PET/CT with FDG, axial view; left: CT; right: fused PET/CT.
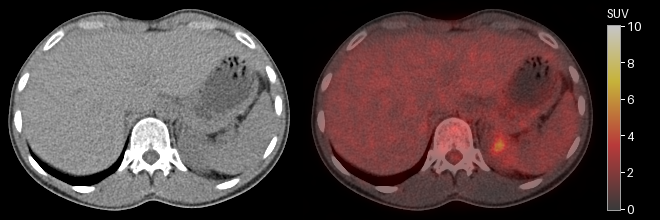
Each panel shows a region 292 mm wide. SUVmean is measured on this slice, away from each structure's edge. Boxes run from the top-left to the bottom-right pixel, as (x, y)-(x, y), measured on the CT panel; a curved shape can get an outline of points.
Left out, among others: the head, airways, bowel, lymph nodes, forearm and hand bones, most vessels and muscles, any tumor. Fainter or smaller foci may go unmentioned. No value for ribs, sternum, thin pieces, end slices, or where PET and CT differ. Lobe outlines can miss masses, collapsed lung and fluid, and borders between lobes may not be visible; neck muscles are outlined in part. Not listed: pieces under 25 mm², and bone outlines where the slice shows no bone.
Lower chest and upper abdomen.
| Structure | Location | Uptake |
|---|---|---|
| liver | (23, 31)-(236, 175) | mean SUV 1.8 |
| lower lobe of the right lung | outline (122, 152) (123, 156) (113, 172) (92, 184) (84, 185) (70, 184) (57, 178) (47, 172) (36, 159) (63, 176) (83, 179) (110, 168) | - |
| spleen | (199, 92)-(273, 173) | mean SUV 1.9 |
| stomach with its contents | (182, 54)-(258, 131) | mean SUV 1.4; within 1 cm of its outline or inside it: SUV up to 4.8 here |
| aorta | (154, 100)-(178, 118) | mean SUV 1.5 |
| IVC | (125, 100)-(139, 108) | - |
| left paraspinal muscles | (156, 173)-(212, 199) | mean SUV 0.5 |
| right paraspinal muscles | (97, 174)-(147, 199) | mean SUV 0.6 |
| vertebra | (131, 117)-(170, 175) | mean SUV 2.4 |
| right ribs | (45, 32)-(62, 48) and (19, 74)-(27, 88) and (14, 111)-(19, 130) and (117, 151)-(131, 170) and (28, 156)-(44, 173) and (73, 186)-(93, 192) | - |
| left ribs | (236, 32)-(253, 47) and (267, 66)-(273, 79) and (276, 96)-(281, 113) and (265, 137)-(276, 156) and (170, 150)-(186, 170) and (217, 179)-(238, 188) | - |
Further areas of uptake in the abdomen or pelvis: (191, 138)-(200, 151); SUV up to 5.5 here.